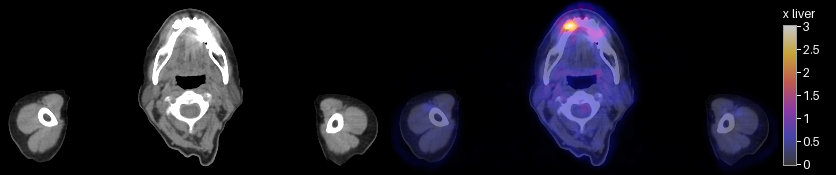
PET/CT with FDG, transverse slice; left: CT; right: fused PET/CT.
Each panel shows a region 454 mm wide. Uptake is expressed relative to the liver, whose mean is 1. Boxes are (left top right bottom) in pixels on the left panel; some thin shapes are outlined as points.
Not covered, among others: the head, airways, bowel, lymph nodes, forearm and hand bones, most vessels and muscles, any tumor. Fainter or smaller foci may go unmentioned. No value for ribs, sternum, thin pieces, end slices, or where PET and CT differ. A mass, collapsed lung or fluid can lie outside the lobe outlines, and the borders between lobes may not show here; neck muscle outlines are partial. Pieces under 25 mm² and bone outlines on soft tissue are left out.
Level of the upper cervical spine.
[{"structure": "left humerus", "location": "(327 114 343 132)", "uptake": "mean uptake 0.3 times the liver's"}, {"structure": "right humerus", "location": "(38 108 56 126)", "uptake": "mean uptake 0.3 times the liver's"}, {"structure": "cervical vertebra", "location": "outline 187,91 201,95 202,100 207,102 206,110 193,122 191,129 186,121 168,112"}]
Focal uptake at the level of the upper neck, over 4 cm in front of the spine, at (170 19 187 31): peak uptake 2.9 times the liver's mean.